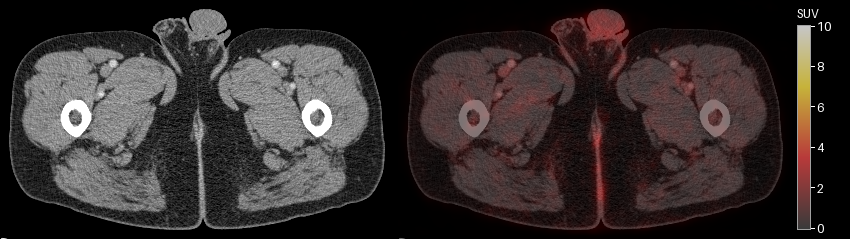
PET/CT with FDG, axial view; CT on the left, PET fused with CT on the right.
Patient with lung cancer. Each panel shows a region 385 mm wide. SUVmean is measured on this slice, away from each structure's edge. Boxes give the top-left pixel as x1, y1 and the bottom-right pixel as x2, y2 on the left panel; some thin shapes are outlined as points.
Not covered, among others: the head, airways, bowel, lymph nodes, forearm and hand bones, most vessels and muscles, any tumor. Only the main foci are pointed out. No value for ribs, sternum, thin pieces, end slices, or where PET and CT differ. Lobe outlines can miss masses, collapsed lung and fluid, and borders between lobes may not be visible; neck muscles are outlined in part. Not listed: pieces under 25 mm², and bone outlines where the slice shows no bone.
Level of the upper thighs, below the pelvic bones.
[{"structure": "left gluteus maximus", "location": "x1=245 y1=149 x2=341 y2=207", "uptake": "SUVmean about 0.5"}, {"structure": "right gluteus maximus", "location": "x1=57 y1=152 x2=159 y2=208", "uptake": "SUVmean about 0.5"}, {"structure": "left femur", "location": "x1=302 y1=99 x2=331 y2=136", "uptake": "SUVmean about 0.8"}, {"structure": "right femur", "location": "x1=60 y1=100 x2=90 y2=136", "uptake": "SUVmean about 0.7"}]